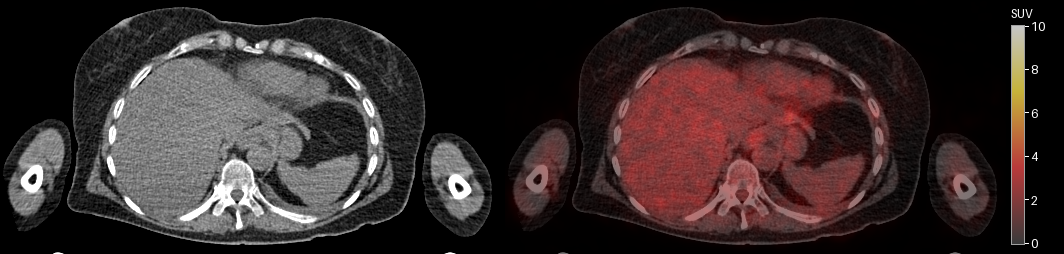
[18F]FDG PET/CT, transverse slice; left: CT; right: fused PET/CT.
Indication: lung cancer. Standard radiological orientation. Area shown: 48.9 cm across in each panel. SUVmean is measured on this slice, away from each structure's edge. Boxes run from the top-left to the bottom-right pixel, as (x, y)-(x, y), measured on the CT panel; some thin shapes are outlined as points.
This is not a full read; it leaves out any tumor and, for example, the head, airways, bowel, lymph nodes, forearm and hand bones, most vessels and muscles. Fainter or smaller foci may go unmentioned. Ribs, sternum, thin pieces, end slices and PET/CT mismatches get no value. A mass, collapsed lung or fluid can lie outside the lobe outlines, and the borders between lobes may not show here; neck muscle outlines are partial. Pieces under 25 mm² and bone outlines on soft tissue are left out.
Abdominal level.
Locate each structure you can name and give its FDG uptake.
The liver is at (114, 58)-(283, 212), SUVmean 2.3. The spleen is at (278, 155)-(357, 206), SUVmean 1.5, below the liver. Stomach, (278, 129)-(300, 157), SUVmean 2.0, similar to the liver. Myocardium: (286, 76)-(330, 111). Right ventricle, (238, 61)-(307, 97), SUVmean 1.8, below the liver. The aorta is at (246, 145)-(273, 171), SUVmean 1.7, below the liver. Inferior vena cava at (221, 127)-(230, 137). The left deep back muscles are at (243, 212)-(288, 231), SUVmean 1.1. The right deep back muscles are at (192, 212)-(234, 231), SUVmean 1.1. Left humerus, (448, 174)-(470, 199), SUVmean 0.7. The right humerus is at (21, 164)-(42, 192), SUVmean 0.8. The sternum is at (245, 46)-(259, 52). Vertebrae (parts of two levels) (214, 159)-(262, 215) and (237, 210)-(240, 228): SUVmean 1.9. Right ribs at (167, 44)-(185, 57) and (131, 67)-(150, 88) and (114, 99)-(123, 118) and (109, 127)-(114, 143) and (107, 156)-(114, 175) and (180, 187)-(219, 220) and (126, 198)-(143, 214). The left ribs are at (314, 55)-(330, 66) and (345, 75)-(359, 89) and (363, 99)-(373, 117) and (371, 129)-(377, 144) and (368, 156)-(376, 175) and (255, 189)-(265, 202) and (343, 192)-(359, 208) and (268, 202)-(314, 221).